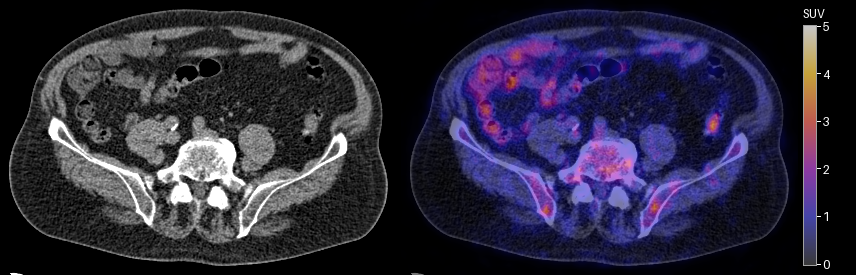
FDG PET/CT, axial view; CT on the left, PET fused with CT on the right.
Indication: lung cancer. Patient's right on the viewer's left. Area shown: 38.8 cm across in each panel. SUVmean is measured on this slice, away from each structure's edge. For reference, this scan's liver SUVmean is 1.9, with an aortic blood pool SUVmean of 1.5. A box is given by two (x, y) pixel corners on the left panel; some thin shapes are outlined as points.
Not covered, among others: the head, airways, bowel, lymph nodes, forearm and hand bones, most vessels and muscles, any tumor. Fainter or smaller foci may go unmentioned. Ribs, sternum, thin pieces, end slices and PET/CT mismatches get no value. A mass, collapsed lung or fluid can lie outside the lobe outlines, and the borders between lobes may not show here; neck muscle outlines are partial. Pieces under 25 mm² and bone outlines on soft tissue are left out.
Pelvic level.
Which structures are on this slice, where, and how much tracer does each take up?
| Structure | Location | Uptake |
|---|---|---|
| left iliac artery | (193, 116)-(204, 126) | - |
| right iliac artery | (165, 116)-(178, 129) | - |
| left common iliac vein | (194, 127)-(216, 137) | - |
| right iliac vein | (165, 132)-(179, 144) | - |
| left deep back muscles | (202, 212)-(235, 241) | SUVmean 0.7 |
| right deep back muscles | (157, 202)-(190, 235) | SUVmean 0.6 |
| left gluteus maximus | (259, 218)-(290, 232) | - |
| right gluteus maximus | (102, 209)-(135, 225) | - |
| left gluteus medius | outline (334, 159) (340, 159) (341, 171) (326, 191) (279, 214) (264, 214) (265, 206) (273, 196) (309, 178) | SUVmean 0.8 |
| right gluteus medius | outline (54, 144) (115, 176) (126, 187) (132, 203) (120, 205) (74, 183) (60, 169) (53, 152) | SUVmean 0.8 |
| left psoas | (239, 125)-(272, 168) | SUVmean 1.0 |
| left iliacus | (262, 169)-(292, 180) | - |
| right psoas | (128, 119)-(166, 157) | SUVmean 0.7 |
| right iliacus | (97, 155)-(124, 164) | - |
| left ilium | outline (339, 132) (346, 139) (346, 151) (306, 177) (277, 188) (259, 209) (247, 234) (237, 237) (239, 212) (245, 208) (254, 190) (265, 182) (293, 178) (309, 170) (327, 152) (331, 139) | SUVmean 1.6 |
| right ilium | outline (53, 118) (59, 119) (70, 137) (90, 155) (139, 176) (155, 204) (152, 226) (136, 211) (127, 184) (115, 172) (51, 137) (48, 127) | SUVmean 1.6 |
| sacrum | (145, 176)-(153, 189) and (244, 185)-(252, 197) | - |
| vertebra | (157, 141)-(243, 189) and (174, 184)-(190, 203) and (208, 190)-(221, 208) | SUVmean 1.8 |